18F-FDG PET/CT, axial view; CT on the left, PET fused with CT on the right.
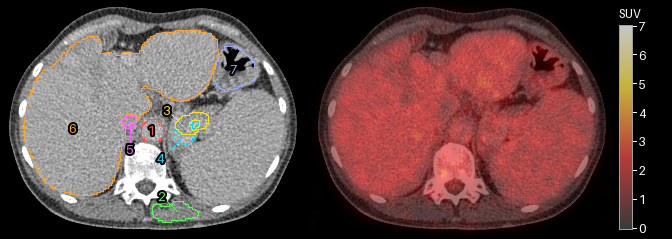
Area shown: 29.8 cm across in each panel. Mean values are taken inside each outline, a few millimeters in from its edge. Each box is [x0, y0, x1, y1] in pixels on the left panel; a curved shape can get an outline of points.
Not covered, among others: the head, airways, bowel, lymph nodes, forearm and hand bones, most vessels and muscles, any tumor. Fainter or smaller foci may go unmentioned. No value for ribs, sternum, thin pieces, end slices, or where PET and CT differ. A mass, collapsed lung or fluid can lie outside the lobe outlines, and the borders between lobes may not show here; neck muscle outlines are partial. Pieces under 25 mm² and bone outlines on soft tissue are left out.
The slice passes through the abdomen.
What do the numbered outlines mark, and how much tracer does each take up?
1: aorta, SUVmean 1.9, similar to the liver
2: left deep back muscles, SUVmean 0.7
3: pancreas
4: portal and splenic vein
5: inferior vena cava
6: liver, SUVmean 2.1
7: stomach, SUVmean 1.4, below the liver
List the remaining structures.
Left adrenal gland: [169, 141, 175, 155]
Spleen: [179, 90, 280, 203]; SUVmean 1.9, similar to the liver
Right deep back muscles: [87, 199, 143, 220]; SUVmean 0.6
Vertebra: [122, 144, 169, 203]; SUVmean 2.4
Right ribs: [33, 64, 41, 75] and [19, 101, 24, 115] and [22, 149, 32, 166] and [116, 180, 125, 192] and [62, 195, 75, 202]
Left ribs: [264, 62, 272, 74] and [279, 99, 285, 112] and [266, 158, 277, 177] and [166, 179, 177, 192] and [212, 206, 228, 211]